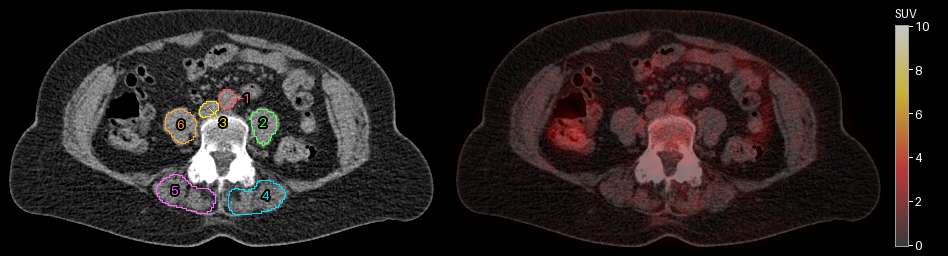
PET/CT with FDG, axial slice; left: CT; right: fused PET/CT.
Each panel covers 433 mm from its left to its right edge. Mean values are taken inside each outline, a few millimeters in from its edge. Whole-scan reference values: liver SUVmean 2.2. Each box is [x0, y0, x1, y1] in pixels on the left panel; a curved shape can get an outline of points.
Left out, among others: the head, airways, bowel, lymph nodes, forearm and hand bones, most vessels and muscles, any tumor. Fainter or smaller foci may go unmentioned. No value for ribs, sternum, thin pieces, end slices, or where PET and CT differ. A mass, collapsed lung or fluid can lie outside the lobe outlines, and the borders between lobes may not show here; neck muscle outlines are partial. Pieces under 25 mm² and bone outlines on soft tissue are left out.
Abdomen.
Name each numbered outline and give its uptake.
1: aorta, mean SUV 1.2, below the liver
2: left psoas muscle, mean SUV 0.6
3: IVC, mean SUV 1.2, below the liver
4: left paraspinal muscles, mean SUV 0.9
5: right paraspinal muscles, mean SUV 0.7
6: right psoas muscle, mean SUV 0.8
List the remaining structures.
Vertebrae (parts of two levels): [192, 115, 250, 185] and [188, 165, 195, 182] and [248, 168, 253, 185] and [219, 179, 222, 191]; mean SUV 1.8